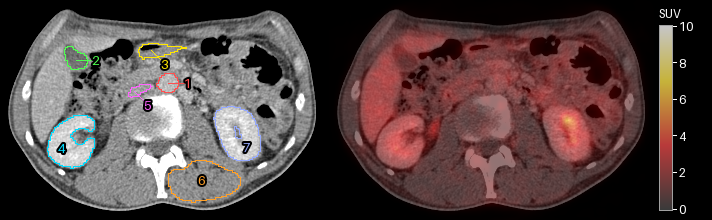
[18F]FDG PET/CT, axial slice; CT on the left, PET fused with CT on the right.
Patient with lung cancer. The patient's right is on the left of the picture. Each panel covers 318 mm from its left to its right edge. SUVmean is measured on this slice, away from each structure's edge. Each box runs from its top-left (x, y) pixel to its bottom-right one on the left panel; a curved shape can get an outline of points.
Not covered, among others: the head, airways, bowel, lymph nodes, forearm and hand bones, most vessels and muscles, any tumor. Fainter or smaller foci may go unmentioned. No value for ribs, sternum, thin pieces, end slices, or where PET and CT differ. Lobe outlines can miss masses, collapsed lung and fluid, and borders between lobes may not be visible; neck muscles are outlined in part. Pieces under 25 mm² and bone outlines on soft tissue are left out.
Abdomen.
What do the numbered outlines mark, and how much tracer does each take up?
1: aorta, SUVmean 2.0
2: gallbladder, SUVmean 1.6
3: stomach
4: right kidney, SUVmean 2.7
5: inferior vena cava
6: left deep back muscles, SUVmean 0.8
7: left kidney, SUVmean 3.0
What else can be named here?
Liver: (31, 46) to (70, 140) and (70, 37) to (114, 54); SUVmean 2.6
Pancreas: (130, 69) to (144, 77)
Right deep back muscles: (79, 164) to (154, 203); SUVmean 0.8
Left psoas: (186, 107) to (215, 149); SUVmean 0.9
Right psoas: (105, 117) to (127, 155); SUVmean 0.9
Vertebrae (parts of two levels): (148, 95) to (180, 137) and (171, 146) to (186, 166) and (136, 149) to (144, 162) and outline (168, 153) (174, 157) (175, 163) (164, 172) (163, 189) (166, 196) (159, 197) (155, 172) (150, 166) (142, 165) (141, 161) (147, 155) (158, 164); SUVmean 1.2
Right ribs: (22, 81) to (29, 97) and (25, 130) to (32, 143)
Left ribs: (296, 93) to (303, 108) and (285, 137) to (294, 149)
On PET there is increased uptake at (234, 115) to (246, 127), in or next to the left kidney (peak SUV 6.1 in this picture).